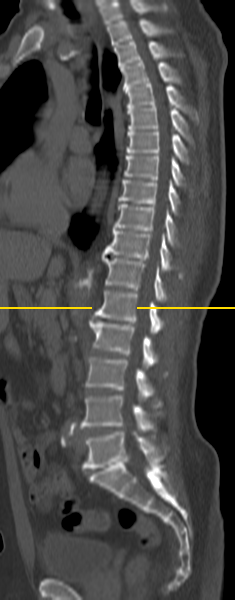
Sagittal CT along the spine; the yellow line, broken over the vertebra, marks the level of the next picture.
The slice is at L1.
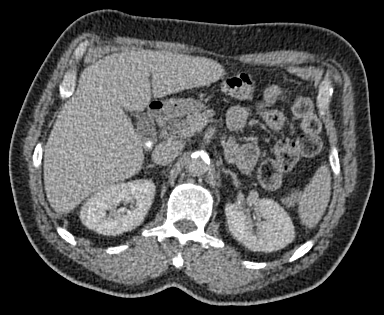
Axial CT, soft-tissue window.
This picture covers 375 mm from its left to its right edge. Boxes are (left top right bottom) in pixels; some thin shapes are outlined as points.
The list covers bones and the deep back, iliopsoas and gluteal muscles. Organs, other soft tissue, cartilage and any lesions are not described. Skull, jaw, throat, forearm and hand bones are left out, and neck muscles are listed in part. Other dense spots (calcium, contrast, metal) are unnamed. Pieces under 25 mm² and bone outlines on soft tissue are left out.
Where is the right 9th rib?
At (59 86 70 97).
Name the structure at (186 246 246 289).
Left deep back muscles.
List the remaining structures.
Left 10th rib: (330 151 338 174)
Left 12th rib: (244 262 264 267)
Right 10th rib: (33 145 41 167)
L1 vertebra: (144 185 223 247)
Right deep back muscles: (100 240 174 279)
Right 11th rib: (58 229 75 244)
Part of T12: (173 252 181 267)
Right 12th rib: (108 246 127 253)
Left 11th rib: (290 242 311 261)